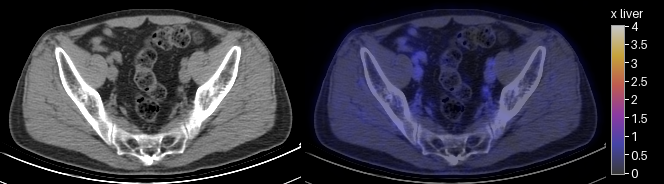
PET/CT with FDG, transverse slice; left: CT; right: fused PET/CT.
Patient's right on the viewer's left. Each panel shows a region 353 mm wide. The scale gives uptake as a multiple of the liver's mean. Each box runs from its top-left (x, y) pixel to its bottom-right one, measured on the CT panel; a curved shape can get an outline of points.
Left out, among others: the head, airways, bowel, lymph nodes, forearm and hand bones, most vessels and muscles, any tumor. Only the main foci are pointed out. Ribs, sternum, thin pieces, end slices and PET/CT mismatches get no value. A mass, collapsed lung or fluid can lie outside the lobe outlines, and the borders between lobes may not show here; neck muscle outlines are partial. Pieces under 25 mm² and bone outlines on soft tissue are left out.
The slice passes through the pelvis.
| Structure | Location | Uptake |
|---|---|---|
| left external iliac artery | (180, 59) to (186, 66) | - |
| right external iliac artery | (107, 58) to (112, 64) | - |
| left external iliac vein | (179, 68) to (189, 82) | - |
| right external iliac vein | (107, 67) to (116, 80) | - |
| left gluteus maximus | outline (266, 104) (270, 106) (271, 118) (263, 131) (194, 160) (184, 159) (186, 150) (211, 131) | mean uptake 0.3 times the liver's |
| right gluteus maximus | outline (28, 110) (45, 115) (106, 144) (118, 161) (107, 163) (42, 140) (30, 130) (27, 123) | mean uptake 0.3 times the liver's |
| left gluteus medius | (214, 51) to (269, 122) | mean uptake 0.3 times the liver's |
| right gluteus medius | outline (36, 58) (42, 60) (47, 79) (56, 95) (84, 125) (76, 125) (53, 114) (28, 108) (26, 95) (30, 66) | mean uptake 0.4 times the liver's |
| left gluteus minimus | outline (246, 49) (252, 49) (254, 52) (244, 82) (227, 102) (221, 104) (236, 80) | - |
| right gluteus minimus | outline (47, 50) (52, 54) (56, 72) (75, 108) (61, 98) (48, 74) (44, 59) | - |
| left iliopsoas | (187, 34) to (236, 82) | mean uptake 0.3 times the liver's |
| right iliopsoas | (60, 39) to (106, 86) | mean uptake 0.3 times the liver's |
| left ilium | outline (235, 46) (239, 47) (240, 56) (231, 87) (200, 123) (197, 132) (189, 137) (186, 124) (194, 109) (197, 90) (217, 71) | mean uptake 0.3 times the liver's |
| right ilium | outline (56, 47) (62, 49) (82, 79) (98, 94) (105, 115) (111, 123) (109, 139) (104, 140) (97, 133) (67, 93) (59, 72) | mean uptake 0.4 times the liver's |
| sacrum | (112, 125) to (187, 164) | mean uptake 0.2 times the liver's |